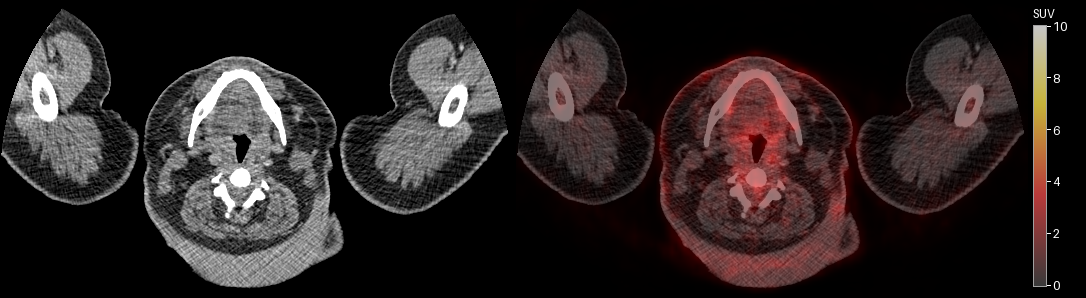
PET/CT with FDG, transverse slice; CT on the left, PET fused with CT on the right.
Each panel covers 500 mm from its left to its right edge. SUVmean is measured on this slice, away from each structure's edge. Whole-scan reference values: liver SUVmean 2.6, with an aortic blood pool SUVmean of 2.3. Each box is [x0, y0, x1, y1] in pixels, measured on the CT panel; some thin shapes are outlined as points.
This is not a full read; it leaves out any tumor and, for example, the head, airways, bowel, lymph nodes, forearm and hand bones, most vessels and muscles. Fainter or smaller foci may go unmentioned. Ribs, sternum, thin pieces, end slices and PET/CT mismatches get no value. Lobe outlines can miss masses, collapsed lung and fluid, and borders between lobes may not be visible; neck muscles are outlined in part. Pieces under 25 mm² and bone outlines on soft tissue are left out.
Level of the upper cervical spine.
| Structure | Location | Uptake |
|---|---|---|
| left humerus | [439, 83, 467, 126] | SUVmean 1.1 |
| right humerus | [32, 71, 57, 120] | SUVmean 0.9 |
| cervical vertebra | [229, 168, 250, 186] and [212, 174, 220, 182] and [261, 182, 268, 189] and [214, 185, 234, 216] and [243, 190, 263, 209] | - |